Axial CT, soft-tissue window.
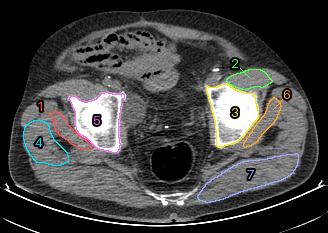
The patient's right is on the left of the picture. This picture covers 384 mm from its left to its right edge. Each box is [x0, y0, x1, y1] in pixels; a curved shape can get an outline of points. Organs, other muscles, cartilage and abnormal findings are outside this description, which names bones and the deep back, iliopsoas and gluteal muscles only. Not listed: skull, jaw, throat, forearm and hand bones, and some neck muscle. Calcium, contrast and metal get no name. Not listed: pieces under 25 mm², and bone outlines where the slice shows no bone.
Pelvic level.
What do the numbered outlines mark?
1: right gluteus minimus
2: left iliopsoas muscle
3: left iliac bone and acetabulum
4: right gluteus medius
5: right iliac bone and acetabulum
6: left gluteus minimus
7: left gluteus maximus
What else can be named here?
Sacrum: [147, 190, 195, 204]
Right gluteus maximus: [36, 163, 148, 206]
Left gluteus medius: [256, 106, 303, 155]
Right iliopsoas muscle: [56, 79, 103, 99]